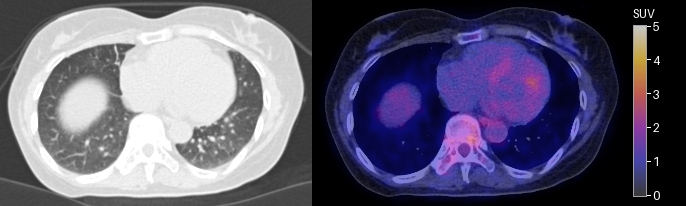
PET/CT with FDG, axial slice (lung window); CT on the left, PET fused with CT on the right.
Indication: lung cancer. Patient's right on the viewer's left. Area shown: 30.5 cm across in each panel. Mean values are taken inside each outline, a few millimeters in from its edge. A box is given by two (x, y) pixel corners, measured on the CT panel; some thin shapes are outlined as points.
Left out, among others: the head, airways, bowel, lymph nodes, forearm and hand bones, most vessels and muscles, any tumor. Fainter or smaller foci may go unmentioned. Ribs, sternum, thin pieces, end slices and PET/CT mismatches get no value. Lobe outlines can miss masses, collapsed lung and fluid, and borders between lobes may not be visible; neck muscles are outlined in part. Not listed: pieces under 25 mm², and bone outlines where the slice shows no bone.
Lower chest and upper abdomen.
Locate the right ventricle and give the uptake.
At (147, 38)-(212, 81); SUVmean 1.2.
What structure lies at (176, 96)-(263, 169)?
Left lower lobe, SUVmean 0.6.
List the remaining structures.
Left ribs: (210, 32)-(233, 46) and (253, 62)-(264, 75) and (264, 92)-(269, 109) and (255, 118)-(261, 140) and (165, 141)-(170, 150) and (224, 148)-(246, 172) and (187, 164)-(215, 177)
Right ribs: (47, 55)-(63, 71) and (34, 84)-(41, 100) and (31, 113)-(36, 134) and outline (128, 141) (131, 150) (118, 168) (114, 167) (106, 177) (100, 180) (77, 180) (81, 176) (103, 172) (111, 165) (113, 167) and (41, 148)-(60, 172)
Aorta: (168, 121)-(192, 141); SUVmean 1.5
Sternum: (142, 31)-(167, 43)
Left ventricle: (174, 64)-(226, 112); SUVmean 1.6
Right deep back muscles: (111, 167)-(146, 186); SUVmean 0.9
Left upper lobe: (228, 50)-(263, 100); SUVmean 0.4
Vertebrae (parts of two levels): (120, 117)-(178, 174) and (145, 164)-(153, 179); SUVmean 1.7
Right middle lobe: (59, 44)-(133, 81); SUVmean 0.5
Right lower lobe: (37, 64)-(129, 174); SUVmean 0.6
Left atrium: (167, 92)-(192, 114); SUVmean 1.6
Left deep back muscles: (154, 167)-(195, 184); SUVmean 0.8
Myocardium: outline (208, 55) (218, 56) (229, 64) (235, 86) (232, 98) (221, 114) (209, 120) (198, 120) (193, 113) (209, 112) (224, 97) (227, 91) (224, 68) (217, 63) (208, 63) (179, 78) (173, 89) (170, 81) (179, 68); SUVmean 1.7
Right atrium: (119, 61)-(169, 107); SUVmean 1.2
Liver: (70, 90)-(98, 117)